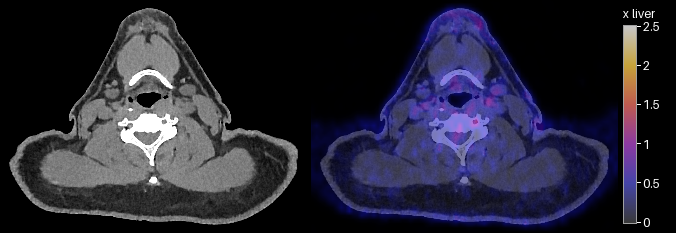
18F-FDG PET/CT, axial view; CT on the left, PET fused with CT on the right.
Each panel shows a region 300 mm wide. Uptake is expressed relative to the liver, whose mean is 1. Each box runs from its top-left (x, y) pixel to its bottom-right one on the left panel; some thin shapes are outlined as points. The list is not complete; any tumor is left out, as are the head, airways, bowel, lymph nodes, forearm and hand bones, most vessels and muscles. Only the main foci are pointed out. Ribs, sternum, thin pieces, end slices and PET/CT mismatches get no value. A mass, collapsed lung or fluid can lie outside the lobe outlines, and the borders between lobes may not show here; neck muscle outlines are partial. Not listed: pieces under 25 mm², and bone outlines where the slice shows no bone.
Middle of the neck.
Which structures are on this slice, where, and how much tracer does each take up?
Cervical vertebrae (parts of two levels): (133, 114) to (178, 132) and outline (169, 127) (175, 127) (177, 134) (157, 147) (154, 166) (150, 166) (144, 159) (139, 146) (123, 142) (120, 137) (131, 135) (143, 146) (149, 147) and (120, 127) to (129, 136); mean uptake 0.6 times the liver's